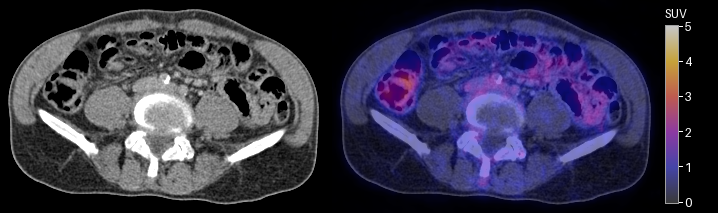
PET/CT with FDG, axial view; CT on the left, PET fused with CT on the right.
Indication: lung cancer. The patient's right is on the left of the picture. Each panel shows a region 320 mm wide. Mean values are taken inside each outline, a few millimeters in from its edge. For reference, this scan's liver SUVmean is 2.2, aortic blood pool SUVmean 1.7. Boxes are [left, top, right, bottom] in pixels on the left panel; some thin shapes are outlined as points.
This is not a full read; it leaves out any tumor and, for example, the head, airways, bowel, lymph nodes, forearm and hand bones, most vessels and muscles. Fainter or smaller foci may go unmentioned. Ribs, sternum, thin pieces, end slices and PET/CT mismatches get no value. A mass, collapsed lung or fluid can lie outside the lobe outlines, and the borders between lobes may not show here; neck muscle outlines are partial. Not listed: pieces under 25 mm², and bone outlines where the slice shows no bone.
Lower abdomen, at the iliac crests.
Left common iliac artery: [178, 84, 188, 94]. Right common iliac artery at [159, 72, 169, 83]. Left common iliac vein at [161, 84, 175, 91]. Right common iliac vein: [141, 80, 154, 87]. Left deep back muscles [161, 157, 220, 191]: SUVmean about 0.7. The right deep back muscles are at [96, 146, 145, 187], SUVmean about 0.6. Left psoas [196, 95, 235, 134]: SUVmean about 0.6. Right psoas [84, 88, 128, 127]: SUVmean about 0.5. Left ilium outline 279,129 285,131 274,144 235,160 232,164 226,160 239,149: SUVmean about 0.8. The right ilium is at outline 38,109 48,112 83,135 94,145 97,153 89,156 74,140 50,127 39,116, SUVmean about 0.8. Vertebrae (parts of two levels), outline 150,95 166,95 171,99 152,103 143,111 141,120 138,122 135,117 136,104 142,98 and [126, 131, 143, 148] and [175, 137, 192, 157] and [132, 140, 149, 156] and [162, 145, 183, 159] and [149, 155, 157, 176], SUVmean about 1.1.